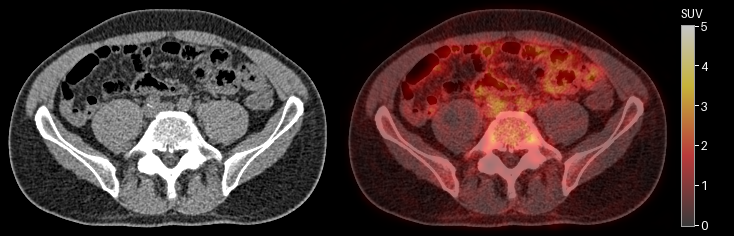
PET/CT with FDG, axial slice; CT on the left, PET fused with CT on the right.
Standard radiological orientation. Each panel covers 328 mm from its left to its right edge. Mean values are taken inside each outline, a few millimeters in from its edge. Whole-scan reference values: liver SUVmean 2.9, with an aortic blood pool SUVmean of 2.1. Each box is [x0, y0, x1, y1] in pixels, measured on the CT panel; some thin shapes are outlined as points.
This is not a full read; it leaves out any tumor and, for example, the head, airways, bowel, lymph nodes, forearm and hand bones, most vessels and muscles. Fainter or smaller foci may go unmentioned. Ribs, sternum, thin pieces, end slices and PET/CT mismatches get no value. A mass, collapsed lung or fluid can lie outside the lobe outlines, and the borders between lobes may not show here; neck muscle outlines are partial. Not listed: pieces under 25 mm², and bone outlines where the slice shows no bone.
Pelvic level.
Left common iliac artery: [181, 98, 192, 106]. Left deep back muscles, [179, 173, 218, 212], SUVmean 0.6. The right deep back muscles are at [122, 172, 166, 212], SUVmean 0.6. The left gluteus medius is at outline 295,125 297,134 283,157 262,174 242,180 247,167, SUVmean 0.5. Right gluteus medius outline 45,142 52,142 81,162 94,175 95,183 90,184 55,160 45,149: SUVmean 0.6. Left psoas [196, 101, 245, 141]: SUVmean 0.8. Left iliacus, outline 279,108 282,108 282,112 268,137 251,146 235,150 239,142 255,133, SUVmean 0.5. Right psoas [93, 101, 141, 149]: SUVmean 0.7. The right iliacus is at outline 58,122 88,142 95,152 87,152 67,140 59,132 56,124. The left ilium is at outline 290,96 297,96 302,101 302,114 271,146 246,165 237,184 224,195 221,183 226,169 224,162 236,153 263,144 278,126, SUVmean 1.0. The right ilium is at outline 41,105 48,110 52,123 65,141 87,155 106,159 114,167 117,197 106,191 92,170 71,152 41,134 35,120 36,110, SUVmean 1.1. The vertebra is at outline 167,111 188,115 200,137 220,155 220,158 205,160 193,155 197,167 186,167 178,173 172,184 174,197 167,194 169,181 165,177 158,172 147,174 139,169 150,160 146,150 127,155 144,137 150,124, SUVmean 2.0.